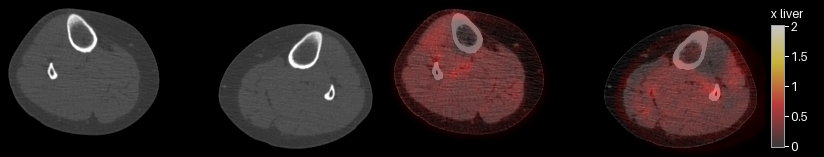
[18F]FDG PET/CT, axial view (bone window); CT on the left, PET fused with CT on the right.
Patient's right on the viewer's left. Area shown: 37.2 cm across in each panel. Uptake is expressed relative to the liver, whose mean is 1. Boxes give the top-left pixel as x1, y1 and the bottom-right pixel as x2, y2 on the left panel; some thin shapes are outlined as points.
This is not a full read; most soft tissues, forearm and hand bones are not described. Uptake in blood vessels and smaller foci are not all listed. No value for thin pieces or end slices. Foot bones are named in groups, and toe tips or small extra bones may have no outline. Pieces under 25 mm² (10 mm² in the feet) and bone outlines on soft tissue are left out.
Lower legs.
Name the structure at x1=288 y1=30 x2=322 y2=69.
Left tibia, mean uptake 0.2 times the liver's.
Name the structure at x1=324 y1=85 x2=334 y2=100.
Left fibula.
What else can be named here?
Right tibia: x1=66 y1=13 x2=97 y2=53; mean uptake 0.1 times the liver's
Right fibula: x1=47 y1=62 x2=57 y2=79